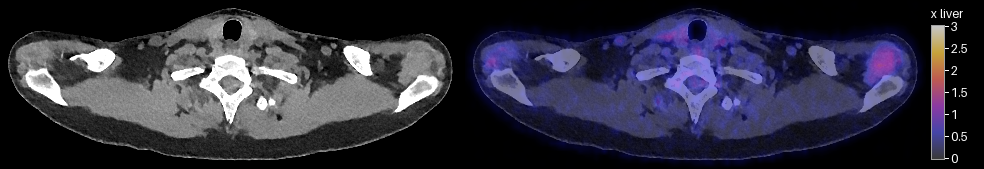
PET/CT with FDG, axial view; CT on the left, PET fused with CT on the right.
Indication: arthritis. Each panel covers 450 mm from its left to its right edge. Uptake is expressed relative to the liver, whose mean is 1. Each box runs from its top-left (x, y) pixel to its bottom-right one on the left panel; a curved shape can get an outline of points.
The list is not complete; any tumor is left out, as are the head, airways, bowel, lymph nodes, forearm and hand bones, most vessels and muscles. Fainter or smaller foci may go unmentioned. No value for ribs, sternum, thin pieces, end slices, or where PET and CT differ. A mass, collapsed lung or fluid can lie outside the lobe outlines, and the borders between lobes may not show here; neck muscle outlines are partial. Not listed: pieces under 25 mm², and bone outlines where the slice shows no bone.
The slice passes through the thoracic inlet.
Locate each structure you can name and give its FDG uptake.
Left thyroid lobe, (240, 21) to (256, 51), mean uptake 0.7 times the liver's. Right thyroid lobe, (208, 21) to (225, 48), mean uptake 0.8 times the liver's. Left deep back muscles, (236, 101) to (264, 129), mean uptake 0.3 times the liver's. The right deep back muscles are at (192, 95) to (221, 124), mean uptake 0.3 times the liver's. Left clavicle, (340, 43) to (371, 72), mean uptake 0.2 times the liver's. Right clavicle (84, 46) to (118, 69): mean uptake 0.2 times the liver's. Left scapula, outline (418, 66) (430, 69) (434, 86) (431, 96) (388, 115) (398, 98) (417, 82), mean uptake 0.2 times the liver's. Right scapula (28, 54) to (73, 109): mean uptake 0.3 times the liver's. Vertebrae (parts of two levels), (206, 63) to (252, 117) and (254, 97) to (265, 111), mean uptake 0.6 times the liver's. The right rib is at (172, 68) to (203, 80). The left ribs are at (254, 68) to (295, 83) and (268, 99) to (275, 104).